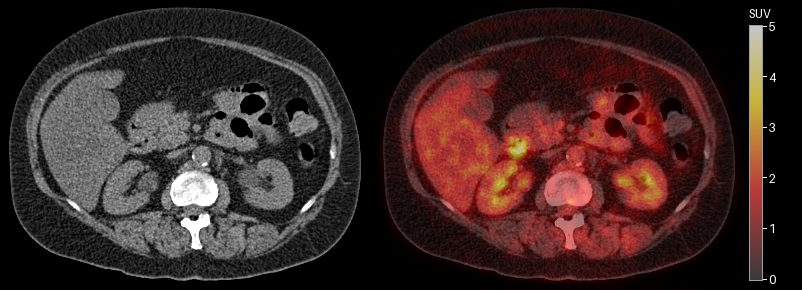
FDG PET/CT, axial view; CT on the left, PET fused with CT on the right.
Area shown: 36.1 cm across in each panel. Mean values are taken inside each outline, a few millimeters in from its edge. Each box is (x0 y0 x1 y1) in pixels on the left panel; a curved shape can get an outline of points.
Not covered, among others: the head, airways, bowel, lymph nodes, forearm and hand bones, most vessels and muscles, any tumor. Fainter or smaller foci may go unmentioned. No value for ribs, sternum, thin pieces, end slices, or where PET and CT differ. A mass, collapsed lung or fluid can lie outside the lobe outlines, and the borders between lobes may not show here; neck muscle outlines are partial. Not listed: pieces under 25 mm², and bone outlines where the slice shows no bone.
Abdominal level.
Outlined structures:
- Gallbladder: (99 91 119 119); SUVmean 0.9, below the liver
- Left kidney: (245 158 293 208); SUVmean 2.2, above the liver
- Right kidney: (103 160 148 214); SUVmean 2.3, above the liver
- Liver: (40 71 127 210); SUVmean 1.8
- Pancreas: (157 114 188 148); SUVmean 1.6, similar to the liver
- Stomach: (146 101 171 119)
- Aorta: (192 146 210 163); SUVmean 1.8, similar to the liver
- Inferior vena cava: (168 151 181 157)
- Left deep back muscles: (202 221 273 256); SUVmean 1.4
- Right deep back muscles: (119 223 188 254); SUVmean 0.9
- Left psoas: (219 183 228 208)
- Right psoas: (162 189 170 208)
- Vertebrae (parts of two levels): (171 175 216 205) and (205 214 208 224) and (182 218 207 248)
- Right rib: (68 200 79 210)
- Left rib: (302 197 315 210)
Further areas of uptake in the abdomen or pelvis: (140 145 148 153); peak SUV 4.4 in this picture.